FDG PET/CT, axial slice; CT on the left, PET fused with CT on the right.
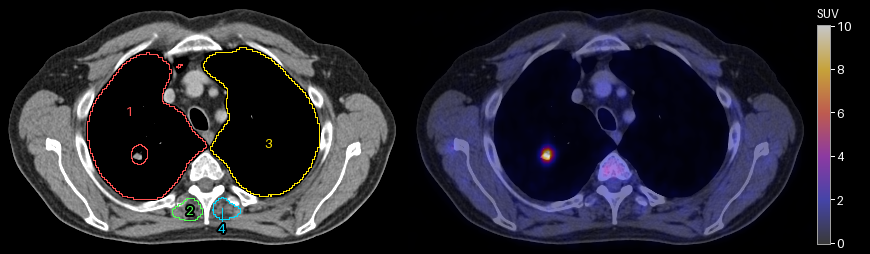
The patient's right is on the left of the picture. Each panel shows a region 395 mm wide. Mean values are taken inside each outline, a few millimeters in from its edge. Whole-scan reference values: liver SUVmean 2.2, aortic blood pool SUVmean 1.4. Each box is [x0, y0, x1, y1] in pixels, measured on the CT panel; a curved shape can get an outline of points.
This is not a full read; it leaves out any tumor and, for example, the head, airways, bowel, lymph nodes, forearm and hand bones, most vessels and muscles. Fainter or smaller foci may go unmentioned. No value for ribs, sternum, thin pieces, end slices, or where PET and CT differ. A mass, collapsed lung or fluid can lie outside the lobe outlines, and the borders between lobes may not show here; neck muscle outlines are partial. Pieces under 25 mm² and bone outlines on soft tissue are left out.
Thoracic level.
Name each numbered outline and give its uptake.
1: right upper lobe, SUVmean 0.4, well below the liver
2: right deep back muscles, SUVmean 0.9
3: left upper lobe, SUVmean 0.3, well below the liver
4: left deep back muscles, SUVmean 1.0
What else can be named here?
Left scapula: outline 355,142 359,143 360,152 347,161 336,188 316,211 314,226 298,233 297,230 311,218 316,207 336,184 345,162 347,148
Right scapula: outline 48,138 60,144 60,161 65,174 85,199 94,216 104,222 107,228 87,221 87,207 66,181 59,166 58,155 46,148
Sternum: [171, 34, 218, 53]
Vertebrae (parts of two levels): [190, 152, 222, 180] and outline 190,188 198,189 204,194 208,194 213,189 223,188 222,193 218,194 209,204 208,216 206,217 208,222 206,222 203,203 195,194 190,193 and [176, 197, 185, 203] and [229, 197, 238, 203]; SUVmean 2.7
Right ribs: [115, 44, 146, 70] and [78, 91, 92, 117] and outline 76,137 85,143 95,179 113,198 130,206 140,206 174,194 172,203 138,211 107,196 84,167 76,147
Left ribs: [254, 43, 275, 60] and [309, 88, 322, 107] and [320, 123, 331, 162] and [231, 186, 257, 204]
A focus of increased uptake lies in the right lung field, in or next to the right upper lobe, at [132, 145, 146, 163]; peak above SUV 10, the top of the scale.